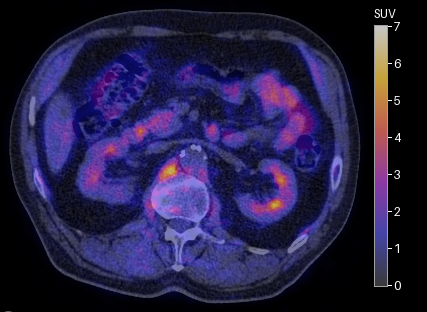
[18F]FDG PET/CT, transverse slice; fused image.
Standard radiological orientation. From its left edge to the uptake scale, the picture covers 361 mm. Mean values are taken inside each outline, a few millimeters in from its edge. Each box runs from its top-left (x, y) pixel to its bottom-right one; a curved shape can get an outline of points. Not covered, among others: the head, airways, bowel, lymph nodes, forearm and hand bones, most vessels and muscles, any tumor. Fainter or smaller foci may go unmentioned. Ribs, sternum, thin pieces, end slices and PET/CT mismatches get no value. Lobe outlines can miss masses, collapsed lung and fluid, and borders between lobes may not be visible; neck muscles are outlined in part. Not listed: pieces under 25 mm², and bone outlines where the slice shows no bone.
Abdominal level.
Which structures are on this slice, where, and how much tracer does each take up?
| Structure | Location | Uptake |
|---|---|---|
| left kidney | (235, 159) to (296, 221) | mean SUV 2.6 |
| right kidney | (77, 138) to (133, 203) | mean SUV 2.0 |
| liver | (45, 93) to (73, 172) | mean SUV 1.5 |
| pancreas | (145, 109) to (181, 137) | mean SUV 2.3 |
| aorta | (180, 145) to (207, 171) | mean SUV 1.2 |
| IVC | (148, 141) to (167, 152) | - |
| left paraspinal muscles | (186, 242) to (268, 285) | mean SUV 0.9 |
| right paraspinal muscles | (83, 236) to (170, 275) | mean SUV 1.2 |
| left psoas muscle | (212, 215) to (216, 223) | - |
| right psoas muscle | (143, 198) to (151, 217) | - |
| vertebra | (152, 178) to (209, 222) and outline (195, 227) (204, 234) (208, 234) (210, 237) (215, 238) (216, 241) (223, 242) (220, 243) (216, 242) (215, 240) (204, 239) (200, 234) (196, 234) (192, 239) (186, 240) (180, 249) (180, 265) (182, 268) (178, 269) (177, 271) (176, 269) (172, 268) (173, 263) (175, 262) (175, 246) (171, 240) (167, 240) (164, 237) (164, 234) (166, 233) (166, 230) (174, 230) (177, 234) (182, 234) (186, 230) (194, 229) | mean SUV 1.6 |
| right ribs | (29, 96) to (34, 123) and (34, 169) to (44, 197) | - |
| left ribs | (331, 156) to (341, 188) and (288, 235) to (307, 251) and (249, 247) to (268, 254) | - |
Increased uptake in or close to the left kidney lies at (269, 200) to (281, 209) and (277, 175) to (284, 184); highest among them: SUV up to 6.1 here.
Further areas of uptake in the abdomen or pelvis: (161, 165) to (176, 177); SUV up to 6.1 here.